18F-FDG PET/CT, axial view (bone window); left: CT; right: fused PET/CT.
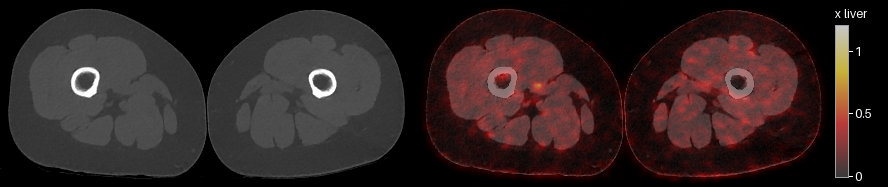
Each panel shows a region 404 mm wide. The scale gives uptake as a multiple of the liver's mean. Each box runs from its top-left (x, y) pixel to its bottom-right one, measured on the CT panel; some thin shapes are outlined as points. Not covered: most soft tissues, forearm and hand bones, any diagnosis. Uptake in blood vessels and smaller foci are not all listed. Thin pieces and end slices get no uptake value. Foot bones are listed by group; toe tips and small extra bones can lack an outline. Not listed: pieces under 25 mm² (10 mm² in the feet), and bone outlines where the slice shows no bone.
The slice passes through the thighs.
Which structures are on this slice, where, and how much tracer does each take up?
[{"structure": "left femur", "location": "(309, 66) to (337, 97)", "uptake": "mean uptake 0.1 times the liver's"}, {"structure": "right femur", "location": "(69, 65) to (99, 97)", "uptake": "mean uptake 0.2 times the liver's"}]